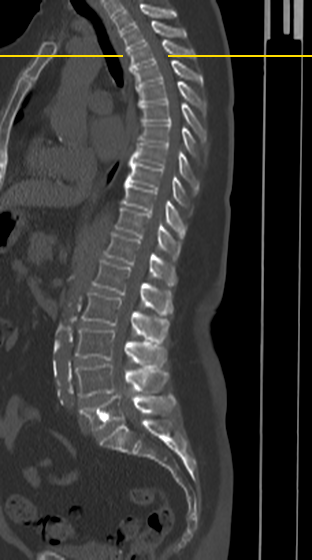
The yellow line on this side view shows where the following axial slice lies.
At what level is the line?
The slice is at T3.
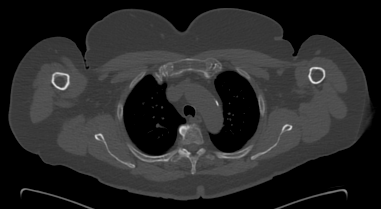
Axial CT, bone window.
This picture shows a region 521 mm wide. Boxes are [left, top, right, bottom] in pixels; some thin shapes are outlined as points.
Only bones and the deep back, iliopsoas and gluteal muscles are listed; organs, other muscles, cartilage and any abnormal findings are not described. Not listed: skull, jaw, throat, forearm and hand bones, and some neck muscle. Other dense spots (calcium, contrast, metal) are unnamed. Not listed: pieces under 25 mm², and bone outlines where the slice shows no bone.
[{"structure": "T3 vertebra", "location": "[181, 128, 203, 143] and [186, 155, 197, 173]"}, {"structure": "part of T4", "location": "[171, 149, 189, 161] and [206, 154, 213, 159] and [197, 148, 204, 153]"}, {"structure": "left 2nd rib", "location": "[236, 68, 249, 79]"}, {"structure": "left 3rd rib", "location": "[258, 95, 264, 114]"}, {"structure": "left 4th rib", "location": "outline 251,144 253,144 253,146 243,156 238,158 223,158 216,154 238,152 247,148"}, {"structure": "right 1st rib", "location": "[155, 73, 161, 81]"}, {"structure": "right 2nd rib", "location": "[130, 72, 144, 88]"}, {"structure": "right 3rd rib", "location": "[118, 103, 122, 118]"}, {"structure": "right 4th rib", "location": "outline 128,143 135,150 149,157 168,154 179,146 179,148 165,161 145,161 135,156"}, {"structure": "sternum", "location": "[170, 58, 212, 74]"}, {"structure": "left humerus", "location": "[308, 66, 325, 83]"}, {"structure": "right humerus", "location": "[51, 72, 70, 89]"}, {"structure": "left scapula", "location": "outline 285,124 291,125 291,128 287,131 284,131 280,135 278,142 265,153 255,158 251,158 253,155 263,152 272,146 277,141 281,129"}, {"structure": "right scapula", "location": "outline 97,133 101,133 103,135 108,149 112,154 120,160 129,162 134,166 130,167 112,156 104,143 95,138 94,136"}, {"structure": "left deep back muscles", "location": "[198, 157, 219, 169]"}, {"structure": "right deep back muscles", "location": "[168, 158, 190, 171]"}]